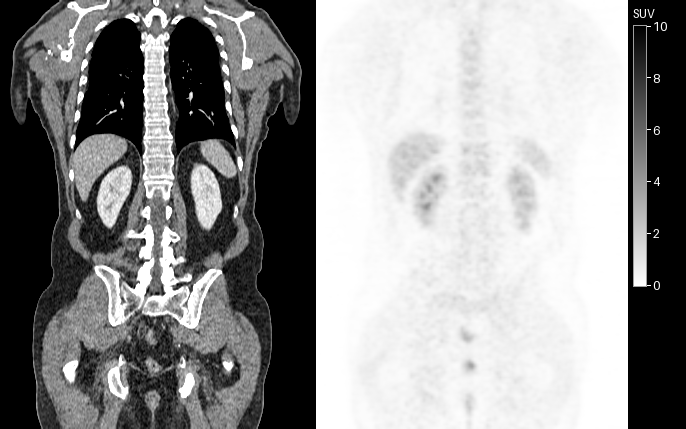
FDG PET/CT, coronal reformat; CT on the left, PET in inverted gray scale on the right.
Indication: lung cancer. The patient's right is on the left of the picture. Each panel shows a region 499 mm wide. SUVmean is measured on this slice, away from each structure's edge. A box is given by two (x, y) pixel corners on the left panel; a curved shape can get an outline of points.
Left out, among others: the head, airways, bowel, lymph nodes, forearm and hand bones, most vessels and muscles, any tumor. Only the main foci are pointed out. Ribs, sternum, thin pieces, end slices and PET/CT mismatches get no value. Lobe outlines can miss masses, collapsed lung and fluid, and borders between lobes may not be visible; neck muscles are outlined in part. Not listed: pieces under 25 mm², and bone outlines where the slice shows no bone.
The plane lies in the back part of the trunk.
Structures:
- Left kidney: (191, 165)-(220, 228); SUVmean 1.8
- Right kidney: (96, 165)-(130, 226); SUVmean 2.1
- Liver: (73, 135)-(126, 199); SUVmean 1.7
- Left lower lobe: (169, 34)-(234, 151); SUVmean 0.4
- Right lower lobe: (76, 43)-(142, 153); SUVmean 0.3
- Left upper lobe: (173, 19)-(217, 53); SUVmean 0.4
- Right upper lobe: (92, 21)-(139, 57); SUVmean 0.3
- Spleen: (200, 139)-(235, 177); SUVmean 1.3
- Left deep back muscles: (160, 0)-(178, 12); SUVmean 1.1
- Right deep back muscles: (134, 0)-(152, 12) and (127, 259)-(135, 269); SUVmean 0.7
- Left gluteus maximus: (207, 330)-(258, 428); SUVmean 0.5
- Right gluteus maximus: (51, 377)-(95, 428) and (46, 311)-(67, 368); SUVmean 0.4
- Left gluteus medius: (202, 277)-(243, 353); SUVmean 0.5
- Right gluteus medius: (63, 272)-(107, 344); SUVmean 0.5
- Left psoas: (173, 189)-(184, 235); SUVmean 0.6
- Right psoas: (129, 182)-(142, 222); SUVmean 0.5
- Left ilium: outline (210, 268) (220, 270) (220, 273) (215, 275) (215, 278) (204, 292) (203, 299) (199, 305) (199, 317) (196, 325) (194, 327) (186, 327) (183, 325) (183, 317) (188, 310) (190, 292) (194, 283); SUVmean 0.8
- Left ischium: (179, 373)-(193, 396); SUVmean 0.5
- Left hip bone: (179, 358)-(184, 366)
- Right ilium: (94, 264)-(121, 325); SUVmean 0.7
- Right ischium: (108, 356)-(126, 398); SUVmean 0.7
- Sacrum: (143, 287)-(189, 323) and (121, 283)-(144, 321); SUVmean 0.9
- Left femur: (224, 362)-(231, 370)
- Right femur: (63, 360)-(76, 381)
- Left scapula: outline (207, 9) (219, 11) (229, 17) (240, 17) (246, 11) (251, 11) (252, 16) (249, 16) (239, 24) (245, 39) (245, 55) (251, 60) (249, 68) (245, 70) (242, 68) (243, 39) (238, 26) (234, 21) (221, 14) (216, 12) (211, 12) (210, 14); SUVmean 0.6
- Right scapula: outline (69, 2) (75, 2) (80, 7) (101, 6) (107, 3) (104, 8) (89, 10) (79, 19) (73, 32) (71, 57) (69, 61) (64, 61) (59, 47) (62, 51) (67, 50) (69, 30) (75, 25) (78, 18) (76, 11) (69, 8); SUVmean 0.5
- Vertebrae (parts of 17 levels): (154, 0)-(157, 5) and (147, 7)-(165, 18) and (138, 13)-(151, 25) and (160, 19)-(168, 27) and (143, 34)-(164, 50) and (144, 49)-(163, 63) and (143, 64)-(164, 76) and (143, 77)-(166, 91) and (144, 92)-(166, 106) and (144, 107)-(168, 121) and (143, 122)-(170, 138) and (143, 141)-(172, 156) and (143, 159)-(173, 179) and (144, 180)-(170, 198) and (141, 206)-(149, 218) and (166, 206)-(171, 218) and outline (146, 225) (150, 225) (153, 234) (149, 258) (144, 258) (146, 243) (144, 237) (126, 237) (129, 230) (140, 234) and (161, 227)-(179, 258) and (139, 247)-(142, 256) and outline (169, 247) (172, 249) (171, 254) (175, 260) (182, 257) (184, 261) (178, 261) (177, 263) (169, 261) (168, 269) (164, 273) (159, 259) (168, 259) (167, 255) and (141, 259)-(154, 278) and (160, 268)-(190, 286) and (136, 270)-(150, 286); SUVmean 1.2
- Right ribs: (124, 13)-(139, 21) and (96, 21)-(106, 31) and (141, 32)-(145, 40) and (86, 43)-(92, 51) and (141, 45)-(142, 50) and (82, 60)-(86, 70) and (80, 75)-(86, 85) and (77, 92)-(82, 102) and (75, 111)-(79, 121) and (71, 135)-(74, 147) and (69, 169)-(72, 179) and (76, 210)-(79, 216)
- Left ribs: (171, 17)-(184, 23) and (202, 17)-(213, 25) and (165, 32)-(168, 40) and (216, 36)-(221, 44) and (220, 51)-(226, 59) and (222, 66)-(228, 74) and (224, 81)-(229, 93) and (225, 101)-(229, 113) and (230, 126)-(236, 136) and (237, 155)-(241, 169) and (233, 206)-(236, 214)
Increased uptake in or close to the right kidney lies at (108, 204)-(112, 207); peak SUV 4.4 in this picture.